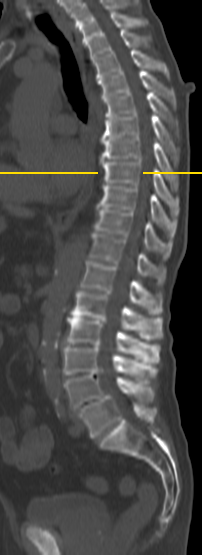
The yellow line on this side view shows where the following axial slice lies.
Level: T9.
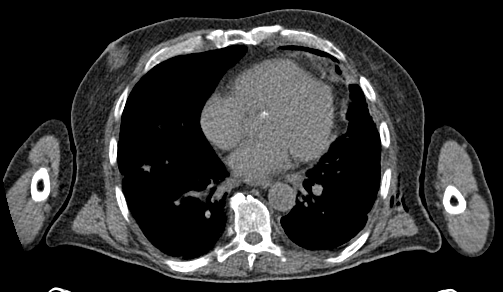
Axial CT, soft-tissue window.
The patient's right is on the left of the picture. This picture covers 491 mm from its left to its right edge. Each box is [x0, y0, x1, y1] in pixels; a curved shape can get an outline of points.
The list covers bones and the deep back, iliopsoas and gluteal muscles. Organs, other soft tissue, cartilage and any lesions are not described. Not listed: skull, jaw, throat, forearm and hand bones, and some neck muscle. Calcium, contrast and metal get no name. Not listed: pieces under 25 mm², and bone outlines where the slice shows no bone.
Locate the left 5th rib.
At [324, 42, 344, 60].
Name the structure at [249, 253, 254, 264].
Part of T8.
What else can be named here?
Left 8th rib: [381, 170, 390, 198]
T9 vertebra: [218, 193, 285, 261]
Left 6th rib: [360, 78, 374, 100]
Left 7th rib: [380, 124, 388, 147]
Left 9th rib: [326, 233, 367, 261]
Right deep back muscles: [214, 253, 247, 272]
Right 9th rib: outline 218,247 221,247 219,251 207,263 188,271 178,271 167,263 167,261 195,261 210,255 and [229, 228, 232, 235]
Right 7th rib: [109, 139, 116, 164]
Right 6th rib: [115, 90, 126, 117]
Left deep back muscles: [257, 255, 303, 271]
Sternum: [223, 31, 256, 45]
Right humerus: [31, 167, 49, 200]
Right 5th rib: [144, 54, 158, 70]
Right 8th rib: [117, 188, 128, 221]
Left humerus: [443, 185, 465, 213]